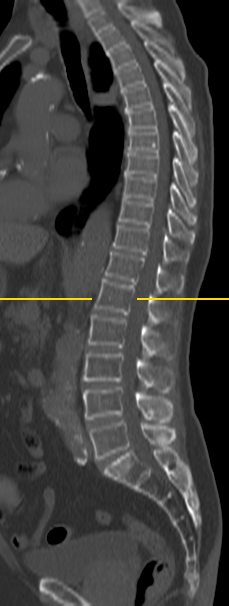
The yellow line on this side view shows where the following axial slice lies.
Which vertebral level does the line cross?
The slice is at L1.
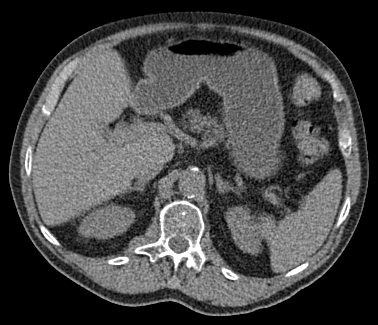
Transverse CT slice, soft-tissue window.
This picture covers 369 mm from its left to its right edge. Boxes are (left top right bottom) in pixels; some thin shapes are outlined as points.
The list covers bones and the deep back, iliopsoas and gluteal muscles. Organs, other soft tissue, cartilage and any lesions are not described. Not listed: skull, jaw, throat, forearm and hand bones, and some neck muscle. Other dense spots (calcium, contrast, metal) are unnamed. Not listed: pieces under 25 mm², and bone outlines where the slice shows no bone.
Labeled structures:
Part of T12: (186 261 190 266)
L1 vertebra: (136 201 204 271)
Left 9th rib: (340 137 350 154)
Left 10th rib: (337 200 348 226)
Left 11th rib: (285 264 307 276)
Left 12th rib: (222 268 236 279)
Right 10th rib: (25 149 30 176)
Right 11th rib: (42 227 59 245)
Right 12th rib: (109 257 127 263)
Left deep back muscles: (183 267 262 302)
Right deep back muscles: (89 260 168 289)
Right psoas: (148 226 155 236)